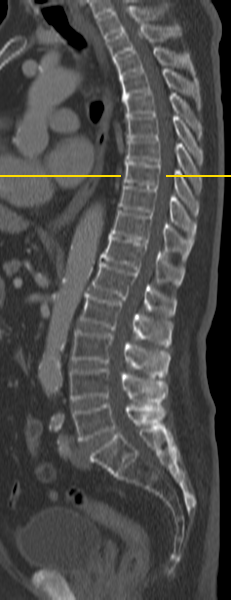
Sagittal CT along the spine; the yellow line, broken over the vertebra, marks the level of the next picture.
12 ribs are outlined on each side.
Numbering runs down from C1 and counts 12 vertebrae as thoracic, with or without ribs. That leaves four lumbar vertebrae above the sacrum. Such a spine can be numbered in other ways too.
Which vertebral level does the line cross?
The line runs through the body of T8.
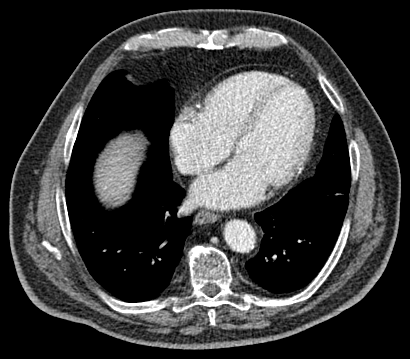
Transverse CT slice, soft-tissue window.
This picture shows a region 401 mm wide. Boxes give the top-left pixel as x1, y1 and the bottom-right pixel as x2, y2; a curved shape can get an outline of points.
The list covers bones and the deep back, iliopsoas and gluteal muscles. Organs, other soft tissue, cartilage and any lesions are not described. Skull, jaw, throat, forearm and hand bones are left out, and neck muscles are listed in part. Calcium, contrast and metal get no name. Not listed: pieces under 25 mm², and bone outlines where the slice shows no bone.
The part of T7 is at x1=208 y1=309 x2=215 y2=324. The T8 vertebra is at x1=173 y1=248 x2=248 y2=311. Left 6th rib at x1=319 y1=76 x2=343 y2=111. Left 7th rib at x1=349 y1=141 x2=358 y2=179. Left 8th rib at outline 344,224 348,224 348,232 343,248 328,276 311,296 285,305 258,305 247,301 244,294 267,300 286,300 303,292 332,256. The right 6th rib is at x1=64 y1=109 x2=80 y2=163. The right 7th rib is at x1=56 y1=190 x2=72 y2=249. The right 8th rib is at x1=107 y1=298 x2=168 y2=313. Sternum at x1=197 y1=32 x2=224 y2=49. Right scapula at x1=44 y1=242 x2=58 y2=256. The left deep back muscles are at x1=218 y1=307 x2=263 y2=323. Right deep back muscles: x1=155 y1=309 x2=206 y2=328.